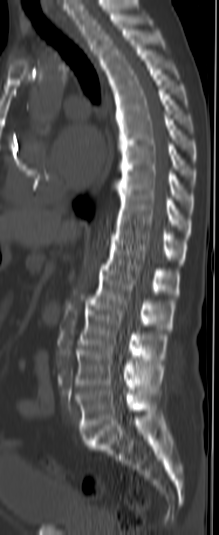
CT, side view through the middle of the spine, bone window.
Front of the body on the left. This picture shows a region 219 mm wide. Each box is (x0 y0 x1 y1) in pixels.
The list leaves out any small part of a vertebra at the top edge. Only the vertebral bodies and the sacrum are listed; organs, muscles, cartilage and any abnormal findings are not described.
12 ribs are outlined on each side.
Levels are numbered from the top of the neck down, with 7 cervical, then 12 thoracic (whether or not they carry ribs), then lumbar. Counted this way, this spine has four lumbar vertebrae, the last being L4. Other ways of numbering can give other names.
The C7 vertebra is at (64 0 81 11) (only partly shown). T1: (75 10 92 26). T2: (84 25 104 41). The T3 vertebra is at (95 40 116 61). The T4 vertebra is at (105 58 130 79). T5 at (112 75 141 99). T6 at (116 95 145 116). T7: (119 119 151 139). T8: (122 140 155 164). T9: (121 165 155 189). T10: (119 190 154 219). T11 at (112 220 150 249). The T12 vertebra is at (106 250 144 280). The L1 vertebra is at (91 275 130 311). L2 at (81 310 120 349). L3 at (77 350 111 384). L4 at (77 390 114 424). Sacrum and coccyx at (84 420 183 524).